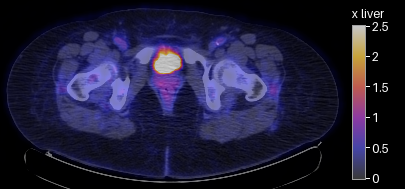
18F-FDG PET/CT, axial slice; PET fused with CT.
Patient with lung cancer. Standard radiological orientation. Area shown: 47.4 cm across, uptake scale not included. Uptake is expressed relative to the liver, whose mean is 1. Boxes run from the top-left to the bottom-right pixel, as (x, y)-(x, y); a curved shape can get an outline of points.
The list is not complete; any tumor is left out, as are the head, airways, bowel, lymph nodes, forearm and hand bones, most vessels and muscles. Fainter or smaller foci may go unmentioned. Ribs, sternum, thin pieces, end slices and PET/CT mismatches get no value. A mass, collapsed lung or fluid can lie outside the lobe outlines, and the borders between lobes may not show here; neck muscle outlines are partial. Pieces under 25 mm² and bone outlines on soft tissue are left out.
Pelvic level.
[{"structure": "urinary bladder", "location": "(153, 48)-(179, 71)", "uptake": "peak over 2.5 x liver, where the scale ends"}, {"structure": "left femoral artery", "location": "(216, 37)-(224, 45)"}, {"structure": "right femoral artery", "location": "(113, 38)-(120, 44)"}, {"structure": "left femoral vein", "location": "(208, 42)-(215, 50)"}, {"structure": "right femoral vein", "location": "(119, 41)-(126, 48)"}, {"structure": "left gluteus maximus", "location": "(201, 99)-(275, 140)", "uptake": "mean uptake 0.2 times the liver's"}, {"structure": "right gluteus maximus", "location": "(60, 101)-(133, 137)", "uptake": "mean uptake 0.3 times the liver's"}, {"structure": "left iliopsoas", "location": "(222, 41)-(247, 68)", "uptake": "mean uptake 0.2 times the liver's"}, {"structure": "right iliopsoas", "location": "(90, 41)-(111, 60)", "uptake": "mean uptake 0.3 times the liver's"}, {"structure": "left acetabulum, superior pubic ramus and ischium", "location": "outline (185, 49) (190, 49) (204, 58) (209, 67) (208, 77) (220, 83) (224, 88) (219, 95) (217, 109) (212, 109) (206, 101) (203, 65) (199, 61) (187, 62) (184, 57)", "uptake": "mean uptake 0.5 times the liver's"}, {"structure": "right ischium", "location": "(110, 78)-(129, 109)", "uptake": "mean uptake 0.5 times the liver's"}, {"structure": "right pubic bone", "location": "(136, 48)-(155, 63)"}, {"structure": "left femur", "location": "(214, 59)-(266, 100)", "uptake": "mean uptake 0.3 times the liver's"}, {"structure": "right femur", "location": "(67, 61)-(117, 100)", "uptake": "mean uptake 0.4 times the liver's"}]